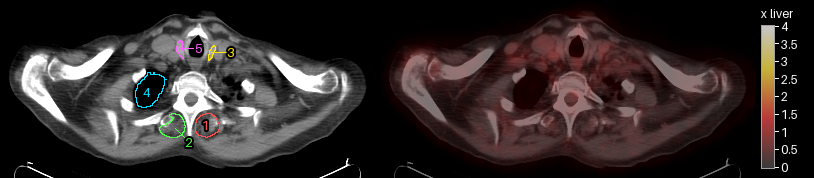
18F-FDG PET/CT, axial view; CT on the left, PET fused with CT on the right.
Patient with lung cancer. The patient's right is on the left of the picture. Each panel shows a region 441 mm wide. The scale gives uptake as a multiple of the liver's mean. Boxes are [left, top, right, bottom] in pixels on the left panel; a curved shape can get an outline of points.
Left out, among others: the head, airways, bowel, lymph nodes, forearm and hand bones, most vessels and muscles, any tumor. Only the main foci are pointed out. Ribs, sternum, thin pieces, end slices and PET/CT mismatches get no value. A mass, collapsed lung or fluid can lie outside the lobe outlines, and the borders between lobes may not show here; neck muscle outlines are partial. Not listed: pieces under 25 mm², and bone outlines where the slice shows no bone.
The slice passes through the thoracic inlet.
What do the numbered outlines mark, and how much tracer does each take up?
1: left paraspinal muscles, about 0.3 x liver
2: right paraspinal muscles, about 0.3 x liver
3: left lobe of the thyroid
4: upper lobe of the right lung
5: right lobe of the thyroid
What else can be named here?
Left clavicle: outline 274,59 309,78 332,72 337,83 333,89 304,89 292,82; about 0.3 x liver
Right clavicle: [47, 50, 110, 79]; about 0.3 x liver
Right scapula: [23, 55, 63, 119] and [110, 114, 117, 133]; about 0.3 x liver
Vertebrae (parts of three levels): [178, 71, 207, 88] and outline 182,89 200,91 203,98 214,106 195,115 189,136 184,115 173,107 and [161, 115, 172, 124] and [212, 118, 217, 123]
Right ribs: [133, 70, 145, 82] and [173, 83, 176, 91] and [122, 99, 133, 110] and [133, 113, 162, 125]
Left ribs: [241, 80, 254, 93] and [206, 88, 220, 102] and [238, 108, 254, 116]